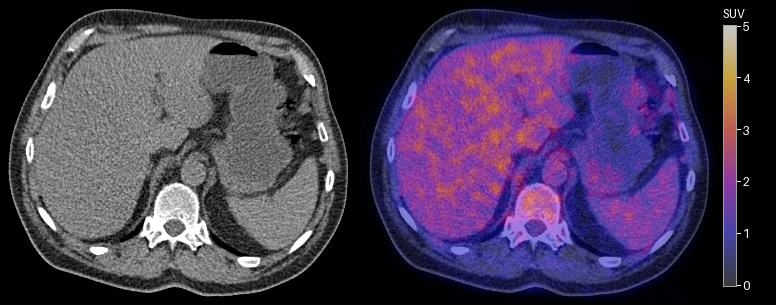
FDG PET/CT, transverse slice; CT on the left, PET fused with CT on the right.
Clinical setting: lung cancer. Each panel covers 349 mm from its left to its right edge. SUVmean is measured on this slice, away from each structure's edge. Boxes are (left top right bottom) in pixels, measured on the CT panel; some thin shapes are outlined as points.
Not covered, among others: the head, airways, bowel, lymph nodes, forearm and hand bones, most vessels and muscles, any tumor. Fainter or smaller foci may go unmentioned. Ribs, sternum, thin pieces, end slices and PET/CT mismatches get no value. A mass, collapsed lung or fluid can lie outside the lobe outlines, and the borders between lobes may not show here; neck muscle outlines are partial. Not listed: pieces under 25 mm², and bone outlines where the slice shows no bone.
The slice passes through the abdomen.
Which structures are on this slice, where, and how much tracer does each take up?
Liver (35 35 220 238): SUVmean 2.1. The spleen is at (229 157 317 248), SUVmean 1.7, below the liver. Stomach (201 40 291 193): SUVmean 1.1, below the liver. The aorta is at (181 159 205 185), SUVmean 1.9, similar to the liver. The inferior vena cava is at (149 142 163 151). Left deep back muscles, (178 249 240 279), SUVmean 0.8. The right deep back muscles are at (104 243 166 275), SUVmean 0.8. Vertebra, (147 186 200 250), SUVmean 2.3. Right ribs: (43 88 54 107) and (27 137 32 161) and (38 206 54 228) and (140 218 152 235) and (90 248 106 253). Left ribs: (318 122 326 141) and (326 169 333 190) and (197 223 211 242) and (291 231 311 250) and (238 257 259 265).